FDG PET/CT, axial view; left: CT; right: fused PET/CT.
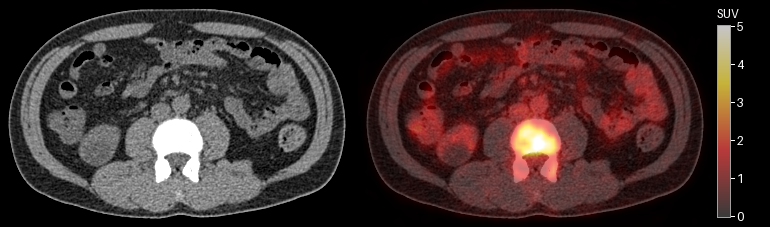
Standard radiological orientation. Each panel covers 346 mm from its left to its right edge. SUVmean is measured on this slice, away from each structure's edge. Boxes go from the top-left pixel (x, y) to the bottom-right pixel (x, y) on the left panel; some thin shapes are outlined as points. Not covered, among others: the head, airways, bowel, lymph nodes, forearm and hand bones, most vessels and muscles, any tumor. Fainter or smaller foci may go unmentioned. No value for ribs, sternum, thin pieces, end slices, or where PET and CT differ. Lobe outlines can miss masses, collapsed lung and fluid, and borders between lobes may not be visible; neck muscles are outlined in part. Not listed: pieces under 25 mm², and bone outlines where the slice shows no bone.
Abdominal level.
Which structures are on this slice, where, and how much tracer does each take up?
| Structure | Location | Uptake |
|---|---|---|
| right kidney | (82, 125) to (119, 163) | - |
| aorta | (171, 96) to (189, 112) | SUVmean about 1.6 |
| inferior vena cava | (151, 102) to (170, 120) | SUVmean about 1.7 |
| left deep back muscles | (187, 170) to (256, 206) | SUVmean about 0.5 |
| right deep back muscles | (99, 171) to (173, 209) | SUVmean about 0.5 |
| left psoas | (197, 113) to (227, 157) | SUVmean about 0.7 |
| right psoas | (127, 119) to (153, 160) | SUVmean about 0.5 |
| vertebrae (parts of two levels) | (152, 119) to (202, 181) and (163, 165) to (170, 177) and (183, 165) to (190, 175) | SUVmean about 4.3 |